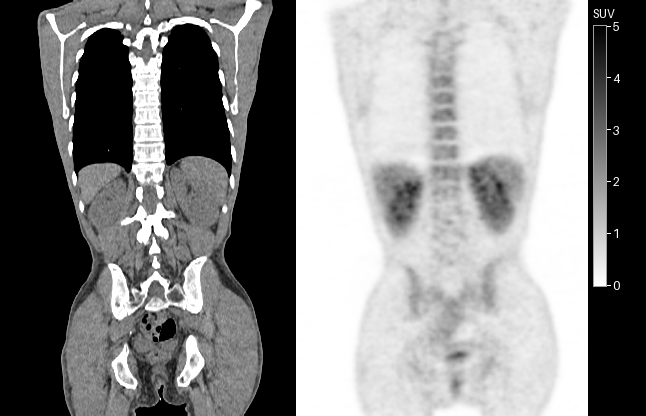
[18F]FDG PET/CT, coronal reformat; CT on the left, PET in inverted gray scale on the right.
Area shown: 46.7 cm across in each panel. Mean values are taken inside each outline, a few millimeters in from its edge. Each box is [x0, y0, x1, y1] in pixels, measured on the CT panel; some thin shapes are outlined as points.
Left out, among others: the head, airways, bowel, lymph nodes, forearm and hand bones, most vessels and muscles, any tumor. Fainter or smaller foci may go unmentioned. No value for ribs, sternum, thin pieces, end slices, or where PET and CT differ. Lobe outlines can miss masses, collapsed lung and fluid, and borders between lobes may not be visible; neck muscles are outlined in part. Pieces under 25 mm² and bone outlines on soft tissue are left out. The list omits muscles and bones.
The plane lies in the back part of the trunk.
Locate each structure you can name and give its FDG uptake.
[{"structure": "left kidney", "location": "[175, 178, 217, 224]", "uptake": "SUVmean 2.9, above the liver"}, {"structure": "right kidney", "location": "[88, 180, 125, 226]", "uptake": "SUVmean 3.2, above the liver"}, {"structure": "liver", "location": "[77, 163, 120, 203]", "uptake": "SUVmean 2.2"}, {"structure": "left lower lobe", "location": "[160, 41, 230, 173]", "uptake": "SUVmean 0.4, well below the liver"}, {"structure": "right lower lobe", "location": "[73, 56, 131, 170]", "uptake": "SUVmean 0.4, well below the liver"}, {"structure": "left upper lobe", "location": "[168, 24, 217, 68]", "uptake": "SUVmean 0.4, well below the liver"}, {"structure": "right upper lobe", "location": "[79, 28, 127, 74]", "uptake": "SUVmean 0.4, well below the liver"}, {"structure": "spleen", "location": "[180, 156, 228, 203]", "uptake": "SUVmean 2.1, similar to the liver"}]
On PET there is increased uptake at [201, 184, 204, 190], in or next to the left kidney (peak SUV 4.5 in this picture). Increased uptake in or close to the right kidney lies at [112, 187, 119, 194]; peak SUV 4.3 in this picture.